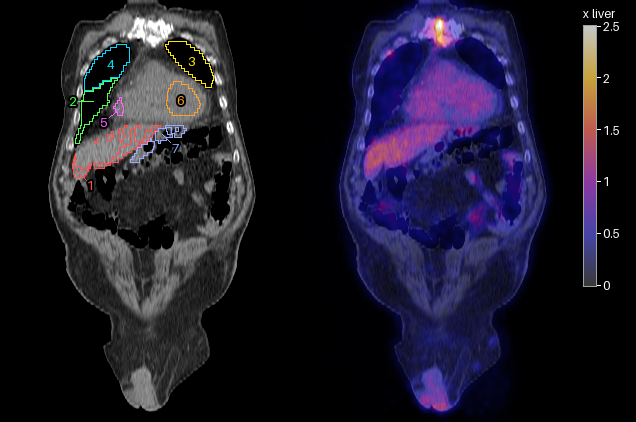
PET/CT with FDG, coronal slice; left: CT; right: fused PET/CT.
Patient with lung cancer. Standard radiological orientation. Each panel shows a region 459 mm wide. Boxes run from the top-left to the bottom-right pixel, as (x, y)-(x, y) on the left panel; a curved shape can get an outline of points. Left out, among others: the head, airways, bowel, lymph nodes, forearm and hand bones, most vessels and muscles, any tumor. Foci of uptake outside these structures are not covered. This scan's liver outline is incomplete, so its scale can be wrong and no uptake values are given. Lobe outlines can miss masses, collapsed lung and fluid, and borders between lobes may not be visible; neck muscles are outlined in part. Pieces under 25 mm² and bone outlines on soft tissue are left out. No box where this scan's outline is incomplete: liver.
The plane lies in the front part of the trunk.
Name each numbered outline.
1: liver (part)
2: middle lobe of the right lung
3: upper lobe of the left lung
4: upper lobe of the right lung
5: right atrium
6: left ventricle
7: stomach with its contents
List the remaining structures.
Heart muscle: (153, 75)-(205, 121)
Right ventricle: (122, 63)-(169, 124)
Sternum: (129, 19)-(162, 46)
Right ribs: (91, 53)-(96, 58) and (81, 66)-(86, 74) and (78, 88)-(82, 96) and (74, 113)-(79, 124) and (67, 138)-(72, 146)
Left ribs: (181, 34)-(190, 40) and (209, 59)-(214, 65) and (215, 75)-(220, 83) and (220, 97)-(225, 108) and (227, 122)-(232, 133) and (234, 150)-(238, 162)